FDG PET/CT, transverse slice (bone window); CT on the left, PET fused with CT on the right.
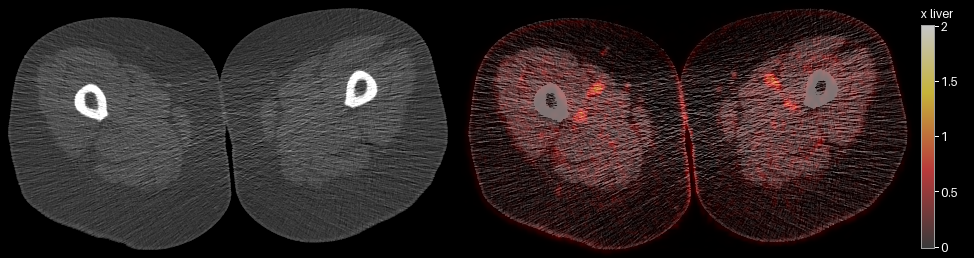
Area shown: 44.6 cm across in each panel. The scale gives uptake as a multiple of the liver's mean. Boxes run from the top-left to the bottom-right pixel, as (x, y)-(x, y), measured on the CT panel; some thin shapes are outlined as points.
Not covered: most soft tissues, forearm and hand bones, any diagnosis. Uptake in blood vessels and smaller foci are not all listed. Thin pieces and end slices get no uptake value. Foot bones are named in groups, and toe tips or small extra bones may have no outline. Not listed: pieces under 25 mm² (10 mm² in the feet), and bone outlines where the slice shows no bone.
Thighs.
Outlined structures:
Left femur: (344, 69)-(378, 108); mean uptake 0.1 times the liver's
Right femur: (73, 83)-(108, 121); mean uptake 0.1 times the liver's